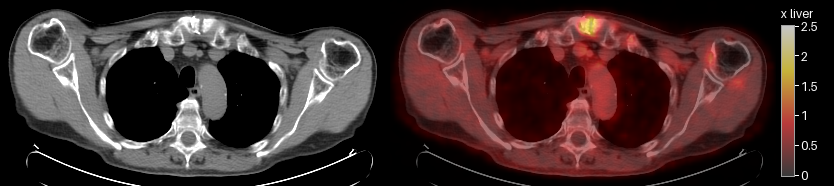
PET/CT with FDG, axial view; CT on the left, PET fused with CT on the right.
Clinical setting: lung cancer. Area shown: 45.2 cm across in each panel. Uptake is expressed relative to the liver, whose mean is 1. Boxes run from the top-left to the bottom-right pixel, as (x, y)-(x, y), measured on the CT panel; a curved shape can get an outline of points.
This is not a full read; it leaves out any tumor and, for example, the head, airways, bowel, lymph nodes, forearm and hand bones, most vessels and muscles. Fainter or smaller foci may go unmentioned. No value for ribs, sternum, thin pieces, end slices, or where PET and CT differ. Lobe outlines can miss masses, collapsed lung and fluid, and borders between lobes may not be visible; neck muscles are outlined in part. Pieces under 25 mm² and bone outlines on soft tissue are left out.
Chest.
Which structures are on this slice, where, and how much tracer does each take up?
The lower lobe of the left lung is at (211, 131)-(247, 147). The upper lobe of the left lung is at (209, 53)-(279, 144), about 0.3 x liver. The upper lobe of the right lung is at (107, 48)-(187, 140), about 0.3 x liver. The aorta is at (198, 66)-(225, 119), about 0.8 x liver. Left paraspinal muscles, (193, 150)-(217, 163), about 0.5 x liver. Right paraspinal muscles, (158, 149)-(183, 163), about 0.4 x liver. Left clavicle at (212, 23)-(230, 45). Right clavicle (163, 24)-(183, 43): about 0.5 x liver. The left humerus is at (319, 39)-(360, 81), about 0.2 x liver. The right humerus is at (27, 19)-(70, 64), about 0.2 x liver. Left scapula, outline (315, 69) (332, 82) (331, 88) (320, 101) (308, 105) (294, 130) (271, 152) (257, 155) (259, 150) (271, 148) (292, 129) (305, 106), about 0.4 x liver. The right scapula is at outline (70, 53) (73, 54) (79, 98) (83, 107) (96, 126) (108, 138) (121, 144) (119, 149) (103, 140) (97, 134) (82, 108) (75, 91) (65, 86) (53, 71) (55, 65) (63, 62), about 0.5 x liver. Sternum: (177, 17)-(217, 32). Vertebrae (parts of three levels), (185, 99)-(194, 102) and (176, 103)-(200, 123) and outline (178, 124) (199, 124) (201, 128) (200, 141) (204, 147) (189, 156) (187, 166) (187, 159) (181, 151) (162, 144) (175, 141), about 0.5 x liver. Right ribs: (135, 33)-(156, 47) and (109, 49)-(125, 65) and (101, 79)-(105, 94) and (105, 113)-(112, 128) and outline (173, 123) (175, 124) (174, 134) (162, 139) (158, 144) (128, 148) (122, 143) (123, 139) (140, 143) (156, 140) (167, 133). The left ribs are at (238, 35)-(256, 56) and (269, 62)-(282, 76) and (279, 89)-(285, 103) and (273, 116)-(279, 131) and (202, 127)-(210, 139) and (251, 141)-(266, 151).
There is a focus of increased uptake in the chest, near the midline, next to the sternum (up to 1.7 x liver), at (194, 32)-(203, 34).